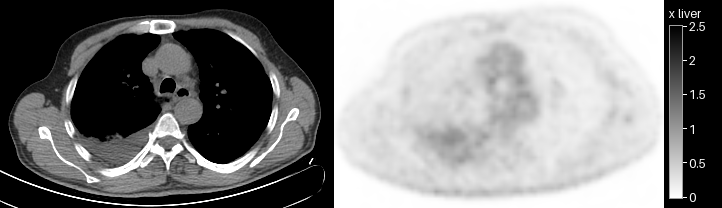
FDG PET/CT, transverse slice; left: CT; right: PET, darker meaning more uptake.
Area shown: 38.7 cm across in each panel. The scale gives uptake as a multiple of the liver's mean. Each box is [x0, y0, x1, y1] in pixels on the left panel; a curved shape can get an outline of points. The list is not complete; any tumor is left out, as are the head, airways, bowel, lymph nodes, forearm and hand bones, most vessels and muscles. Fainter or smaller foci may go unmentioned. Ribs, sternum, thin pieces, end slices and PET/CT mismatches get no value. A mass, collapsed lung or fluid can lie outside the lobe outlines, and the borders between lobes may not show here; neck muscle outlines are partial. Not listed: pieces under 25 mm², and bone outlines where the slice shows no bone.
Thoracic level.
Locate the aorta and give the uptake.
At [156, 44, 190, 73] and [174, 97, 203, 123]; about 0.8 x liver.
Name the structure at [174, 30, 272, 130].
Upper lobe of the left lung, about 0.2 x liver.
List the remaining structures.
Upper lobe of the right lung: [70, 33, 159, 139]; about 0.4 x liver
Left ribs: [232, 36, 256, 55] and [270, 76, 279, 96] and [267, 110, 276, 132] and outline 183,140 202,157 216,164 229,164 248,154 252,156 235,170 220,172 200,164 185,147
Right paraspinal muscles: [140, 158, 163, 179]; about 0.4 x liver
Lower lobe of the left lung: [188, 115, 262, 163]; about 0.2 x liver
Right ribs: [67, 80, 76, 102] and [66, 122, 73, 137] and outline 150,135 153,138 152,144 136,167 113,176 104,173 107,170 120,168 131,161 147,144 and [76, 146, 89, 160]
Left paraspinal muscles: [172, 156, 197, 175]; about 0.4 x liver
Lower lobe of the right lung: [92, 136, 106, 141]
Vertebrae (parts of two levels): [154, 114, 181, 138] and [153, 145, 162, 149] and [173, 145, 179, 149] and outline 179,147 181,147 181,150 170,160 167,168 163,158 152,150 155,149 170,152 and [141, 155, 151, 166]; about 0.7 x liver
Left scapula: outline 292,109 297,109 296,117 288,120 283,125 281,135 275,145 259,161 250,166 256,158 263,154 277,140 281,126
Sternum: [149, 20, 175, 33]
Right scapula: outline 40,127 46,127 49,130 54,147 61,157 81,169 86,174 98,179 98,181 87,181 86,176 78,168 61,159 54,150 52,143 47,138 42,138 40,136